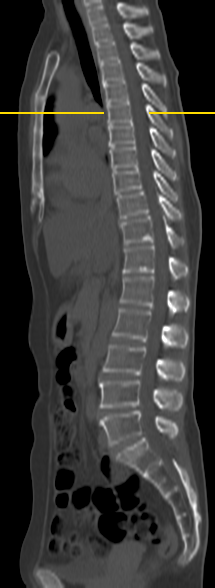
The yellow line on this side view shows where the following axial slice lies.
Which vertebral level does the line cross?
The slice is at T6.
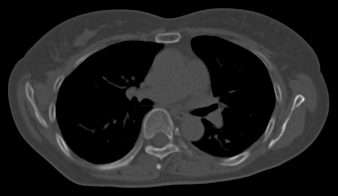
CT, axial slice, bone window.
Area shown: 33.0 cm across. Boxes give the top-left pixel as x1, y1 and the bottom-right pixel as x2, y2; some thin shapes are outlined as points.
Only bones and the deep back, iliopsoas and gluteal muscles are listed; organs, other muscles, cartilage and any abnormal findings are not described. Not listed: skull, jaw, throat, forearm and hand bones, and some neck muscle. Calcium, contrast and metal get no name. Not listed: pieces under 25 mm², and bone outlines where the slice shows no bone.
On this slice:
T6 vertebra: x1=142 y1=109 x2=181 y2=158 and x1=184 y1=150 x2=191 y2=155
Left 3rd rib: x1=255 y1=53 x2=271 y2=69
Left 4th rib: x1=274 y1=85 x2=280 y2=102
Left 5th rib: x1=263 y1=117 x2=274 y2=141
Left 6th rib: x1=218 y1=153 x2=248 y2=165 and x1=177 y1=132 x2=183 y2=141
Right 3rd rib: x1=74 y1=52 x2=93 y2=66
Right 4th rib: x1=54 y1=76 x2=63 y2=90
Right 5th rib: x1=49 y1=103 x2=54 y2=121
Right 6th rib: x1=57 y1=134 x2=71 y2=158
Right 7th rib: x1=98 y1=139 x2=142 y2=169
Sternum: x1=155 y1=32 x2=180 y2=42
Left scapula: x1=269 y1=94 x2=304 y2=146
Right scapula: x1=25 y1=83 x2=46 y2=125
Left deep back muscles: x1=166 y1=154 x2=203 y2=173
Right deep back muscles: x1=128 y1=156 x2=156 y2=175